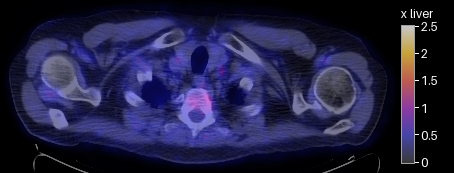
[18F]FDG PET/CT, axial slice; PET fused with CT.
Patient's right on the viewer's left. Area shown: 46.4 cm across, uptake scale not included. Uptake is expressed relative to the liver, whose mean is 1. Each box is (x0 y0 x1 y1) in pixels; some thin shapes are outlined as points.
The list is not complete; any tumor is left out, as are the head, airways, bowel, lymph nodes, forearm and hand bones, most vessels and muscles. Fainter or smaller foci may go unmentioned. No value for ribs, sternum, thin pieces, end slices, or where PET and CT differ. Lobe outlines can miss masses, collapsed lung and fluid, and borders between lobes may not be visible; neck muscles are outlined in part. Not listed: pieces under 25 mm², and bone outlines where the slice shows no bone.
Lower neck and top of the chest.
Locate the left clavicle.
Outline 233,38 251,50 261,63 256,63 229,47 227,44.
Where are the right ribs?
At (137 69 150 83) and (126 92 143 106).
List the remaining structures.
Left humerus: (314 67 355 113); mean uptake 0.1 times the liver's
Right deep back muscles: (164 121 190 142); mean uptake 0.5 times the liver's
Vertebrae (parts of three levels): (188 88 205 94) and (178 95 213 135) and (165 123 174 130) and (219 129 225 132); mean uptake 0.8 times the liver's
Right scapula: (59 81 100 104) and (49 109 66 127); mean uptake 0.2 times the liver's
Right clavicle: (152 32 177 48)
Left thyroid lobe: (205 43 221 70)
Right thyroid lobe: (176 43 196 66)
Left upper lobe: (229 88 242 104)
Left ribs: (240 76 252 90) and (241 105 259 115)
Right upper lobe: (142 81 167 106)
Left scapula: (293 93 323 113) and (326 119 351 133); mean uptake 0.2 times the liver's
Right humerus: (42 55 76 93); mean uptake 0.1 times the liver's
Left deep back muscles: (199 126 225 145); mean uptake 0.5 times the liver's